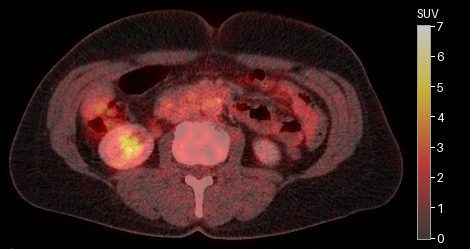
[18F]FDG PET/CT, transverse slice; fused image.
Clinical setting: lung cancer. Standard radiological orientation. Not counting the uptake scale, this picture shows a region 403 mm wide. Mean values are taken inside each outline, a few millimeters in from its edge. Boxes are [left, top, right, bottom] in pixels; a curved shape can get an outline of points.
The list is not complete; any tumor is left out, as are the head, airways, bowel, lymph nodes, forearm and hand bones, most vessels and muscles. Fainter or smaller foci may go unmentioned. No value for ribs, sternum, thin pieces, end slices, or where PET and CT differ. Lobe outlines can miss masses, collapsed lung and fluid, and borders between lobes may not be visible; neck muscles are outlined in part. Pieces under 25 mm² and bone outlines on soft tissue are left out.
Abdominal level.
The left kidney is at [253, 138, 278, 164]. Right kidney [98, 123, 152, 168]: mean SUV 3.0. The liver is at [81, 83, 114, 117], mean SUV 2.1. Pancreas: [169, 85, 195, 91]. The aorta is at [203, 98, 222, 114], mean SUV 2.7. The IVC is at [170, 103, 198, 122], mean SUV 2.4. Left paraspinal muscles, [206, 178, 269, 222], mean SUV 1.0. Right paraspinal muscles, [122, 180, 192, 222], mean SUV 0.9. Left psoas muscle: [229, 131, 242, 167]. Right psoas muscle, [158, 135, 172, 168], mean SUV 1.0. The vertebra is at [172, 123, 228, 164] and outline 186,177 195,178 198,182 203,178 211,177 212,183 207,184 202,192 200,203 202,216 196,216 195,191 191,185 183,183, mean SUV 2.2.
On PET there is increased uptake at [123, 138, 139, 153], in or next to the right kidney (SUV up to 5.0 here).